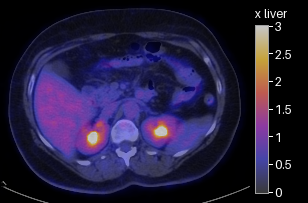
[18F]FDG PET/CT, axial view; fused image.
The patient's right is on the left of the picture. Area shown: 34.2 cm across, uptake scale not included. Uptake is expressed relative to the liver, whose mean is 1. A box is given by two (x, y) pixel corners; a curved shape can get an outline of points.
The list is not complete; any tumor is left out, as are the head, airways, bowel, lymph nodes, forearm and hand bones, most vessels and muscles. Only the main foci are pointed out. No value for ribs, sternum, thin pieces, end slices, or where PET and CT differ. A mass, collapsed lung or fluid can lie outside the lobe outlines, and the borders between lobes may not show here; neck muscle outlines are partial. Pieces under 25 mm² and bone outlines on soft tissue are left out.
The slice passes through the abdomen.
Structures:
Gallbladder: (53, 60)-(70, 77)
Left kidney: (142, 116)-(173, 146); mean uptake 1.8 times the liver's
Right kidney: (76, 124)-(109, 154); mean uptake 2.0 times the liver's
Liver: (34, 64)-(94, 157); here 1.0 times the whole liver's mean
Pancreas: (94, 85)-(120, 105); mean uptake 0.6 times the liver's
Spleen: (166, 114)-(212, 153); mean uptake 0.6 times the liver's
Aorta: (123, 101)-(138, 118); mean uptake 0.8 times the liver's
Inferior vena cava: (102, 102)-(116, 115)
Left deep back muscles: (131, 153)-(168, 175); mean uptake 0.3 times the liver's
Right deep back muscles: (84, 156)-(123, 179); mean uptake 0.4 times the liver's
Vertebrae (parts of two levels): (112, 120)-(137, 142) and (118, 150)-(134, 165)
Right ribs: (28, 75)-(34, 93) and (38, 133)-(52, 149) and (77, 160)-(89, 165)
Left ribs: (205, 58)-(210, 65) and (217, 80)-(221, 92) and (206, 121)-(215, 135) and (174, 149)-(187, 156) and (147, 152)-(155, 154)
Increased uptake in or close to the left kidney lies at (153, 124)-(167, 137); peak over 3 x liver, where the scale ends. Increased uptake in or close to the right kidney lies at (87, 131)-(99, 145); peak over 3 x liver, where the scale ends.